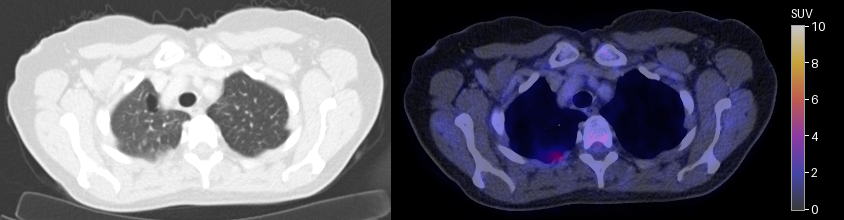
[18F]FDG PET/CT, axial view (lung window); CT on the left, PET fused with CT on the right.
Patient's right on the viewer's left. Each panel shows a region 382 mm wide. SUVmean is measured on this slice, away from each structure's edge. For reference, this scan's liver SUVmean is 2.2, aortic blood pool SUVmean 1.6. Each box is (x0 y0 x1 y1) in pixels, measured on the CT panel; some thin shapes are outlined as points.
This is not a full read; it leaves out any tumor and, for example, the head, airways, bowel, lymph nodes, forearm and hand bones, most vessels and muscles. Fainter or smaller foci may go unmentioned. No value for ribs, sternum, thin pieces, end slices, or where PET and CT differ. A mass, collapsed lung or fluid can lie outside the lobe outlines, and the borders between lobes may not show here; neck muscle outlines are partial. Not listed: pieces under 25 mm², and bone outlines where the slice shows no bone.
Thoracic level.
| Structure | Location | Uptake |
|---|---|---|
| left upper lobe | (207 70 289 157) | SUVmean 0.6, well below the liver |
| right upper lobe | (111 78 190 160) | SUVmean 0.8, well below the liver |
| left deep back muscles | (211 161 239 183) | SUVmean 0.9 |
| right deep back muscles | (165 163 199 183) | SUVmean 0.8 |
| left clavicle | (201 44 230 65) | SUVmean 1.8 |
| right clavicle | (155 42 183 66) | SUVmean 1.4 |
| left scapula | outline 329,98 335,101 335,106 326,113 325,131 317,150 322,168 314,173 309,164 303,164 291,170 283,180 283,172 301,162 317,142 321,131 320,105 | SUVmean 1.3 |
| right scapula | outline 66,114 73,115 77,121 81,150 97,167 107,169 114,176 119,187 116,190 107,178 95,172 88,176 88,187 79,183 81,164 68,131 60,124 60,119 | SUVmean 1.3 |
| vertebrae (parts of two levels) | (191 115 207 122) and (190 121 216 148) and outline 219,154 221,159 210,167 207,172 207,185 203,186 202,174 185,155 195,155 199,160 204,161 | SUVmean 2.6 |
| right ribs | (123 70 143 93) and (97 112 109 134) and (183 133 186 140) and (103 146 130 162) | - |
| left ribs | (242 64 264 79) and (285 92 298 113) and (284 127 299 150) | - |
Focal uptake in the chest, right of the midline, next to the right upper lobe, at (154 151 168 161): peak SUV 4.5 in this picture.